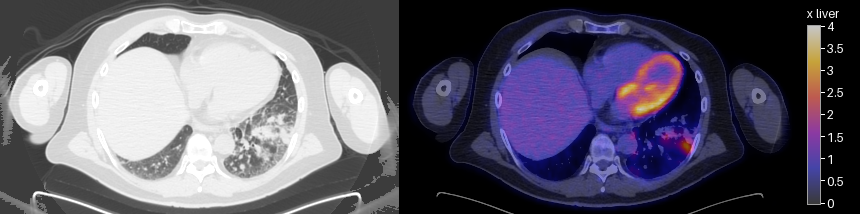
18F-FDG PET/CT, axial view (lung window); left: CT; right: fused PET/CT.
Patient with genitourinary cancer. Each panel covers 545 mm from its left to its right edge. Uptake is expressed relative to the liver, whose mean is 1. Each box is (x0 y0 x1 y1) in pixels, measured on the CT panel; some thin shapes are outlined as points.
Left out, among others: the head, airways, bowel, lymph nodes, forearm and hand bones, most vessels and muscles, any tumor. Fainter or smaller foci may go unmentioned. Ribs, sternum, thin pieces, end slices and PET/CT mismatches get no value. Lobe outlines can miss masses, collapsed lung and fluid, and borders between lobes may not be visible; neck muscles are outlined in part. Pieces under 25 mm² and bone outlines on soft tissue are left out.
Level of the lung bases and upper abdomen.
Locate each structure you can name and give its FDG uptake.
Liver, (99 49 183 159), mean uptake on this slice 1.0 times the whole liver's mean. The left lower lobe is at outline 263,105 282,106 292,110 294,112 292,124 285,128 280,127 284,124 281,115 271,115 265,119 264,124 252,127 248,132 248,138 253,137 259,141 258,143 254,139 247,140 243,135 239,141 236,137 233,138 234,129 247,121 and (223 154 258 177) and (260 141 284 154) and (272 127 274 132), mean uptake 0.5 times the liver's. The right lower lobe is at outline 184,125 188,125 191,129 185,149 175,167 159,179 142,179 128,172 117,158 119,155 130,161 136,161 149,157 163,148, mean uptake 0.4 times the liver's. Right middle lobe (117 34 191 64): mean uptake 0.1 times the liver's. Left upper lobe (265 55 296 111): mean uptake 0.2 times the liver's. Myocardium, outline 259,51 266,52 274,60 278,68 277,79 266,98 244,112 235,113 231,109 251,101 268,84 272,71 270,62 261,56 249,59 232,80 218,89 216,95 214,84 240,58, mean uptake 2.2 times the liver's. The left atrium is at (207 96 229 117), mean uptake 1.3 times the liver's. Right atrium, (180 62 211 105), mean uptake 0.9 times the liver's. Left ventricle (217 57 271 108): mean uptake 1.9 times the liver's. The right ventricle is at (197 43 251 85), mean uptake 0.8 times the liver's. Aorta, (214 135 233 154), mean uptake 0.9 times the liver's. The inferior vena cava is at (190 103 200 108). Left deep back muscles (204 175 236 194): mean uptake 0.3 times the liver's. Right deep back muscles, (166 174 196 192), mean uptake 0.3 times the liver's. Left humerus, (348 88 362 103), mean uptake 0.2 times the liver's. The right humerus is at (33 80 47 96), mean uptake 0.2 times the liver's. Sternum: (181 21 216 32). Vertebrae (parts of two levels) at (189 135 210 150) and (188 164 194 168) and (205 164 213 169) and (186 169 213 181). Right ribs: (115 41 127 53) and (101 63 107 74) and (92 92 98 107) and (98 129 115 166) and (178 156 187 173). The left ribs are at (276 51 285 59) and (292 71 298 82) and (298 97 303 111) and (286 134 296 158) and (212 156 226 176).
A focus of increased uptake lies in the chest, left of the midline, next to the left lower lobe and a left rib, at (273 135 288 155); peak uptake 3.0 times the liver's mean. Focal uptake in the chest, left of the midline, next to the left lower lobe, at (259 136 268 142): peak uptake 1.9 times the liver's mean. There is a focus of increased uptake in the chest, left of the midline, next to the left lower lobe (peak uptake 1.5 times the liver's mean), at (269 132 273 136).